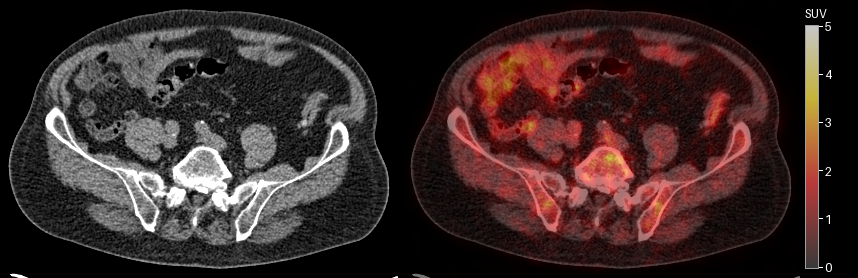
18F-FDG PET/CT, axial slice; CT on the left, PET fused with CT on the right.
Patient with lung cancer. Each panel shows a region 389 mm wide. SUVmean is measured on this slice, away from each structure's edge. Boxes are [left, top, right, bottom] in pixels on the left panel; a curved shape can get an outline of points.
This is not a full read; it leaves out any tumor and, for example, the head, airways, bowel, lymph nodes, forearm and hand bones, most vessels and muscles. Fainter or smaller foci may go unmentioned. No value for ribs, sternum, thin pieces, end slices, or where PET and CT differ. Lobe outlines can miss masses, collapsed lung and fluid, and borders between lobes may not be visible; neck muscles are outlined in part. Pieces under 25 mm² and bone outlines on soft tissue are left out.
Pelvic level.
[{"structure": "left iliac artery", "location": "[196, 120, 209, 130]"}, {"structure": "right iliac artery", "location": "[165, 120, 178, 135]"}, {"structure": "left iliac vein", "location": "[197, 130, 226, 149]"}, {"structure": "right iliac vein", "location": "[164, 134, 176, 149]"}, {"structure": "left deep back muscles", "location": "[200, 214, 230, 242]", "uptake": "SUVmean about 0.7"}, {"structure": "right deep back muscles", "location": "[160, 208, 189, 238]", "uptake": "SUVmean about 0.7"}, {"structure": "left gluteus maximus", "location": "[257, 213, 301, 241]", "uptake": "SUVmean about 0.8"}, {"structure": "right gluteus maximus", "location": "[82, 202, 135, 233]", "uptake": "SUVmean about 0.6"}, {"structure": "left gluteus medius", "location": "outline 342,153 347,156 346,170 332,192 276,215 265,213 268,203 280,191 309,179", "uptake": "SUVmean about 0.8"}, {"structure": "right gluteus medius", "location": "outline 47,136 52,136 74,156 121,183 129,194 129,206 117,206 62,181 51,169 45,144", "uptake": "SUVmean about 0.9"}, {"structure": "left psoas", "location": "[240, 125, 273, 165]", "uptake": "SUVmean about 0.9"}, {"structure": "left iliacus", "location": "[262, 156, 316, 178]", "uptake": "SUVmean about 0.8"}, {"structure": "right psoas", "location": "[127, 120, 163, 156]", "uptake": "SUVmean about 1.0"}, {"structure": "right iliacus", "location": "[96, 153, 133, 165]"}, {"structure": "left ilium", "location": "outline 336,120 346,128 346,149 307,175 274,190 259,211 249,235 237,241 236,219 256,195 257,183 260,180 281,182 309,170 327,150 331,126", "uptake": "SUVmean about 1.7"}, {"structure": "right ilium", "location": "outline 54,106 64,114 72,138 88,154 110,165 136,171 138,184 158,210 152,232 145,229 136,215 127,186 115,172 80,155 48,129 45,119", "uptake": "SUVmean about 1.6"}, {"structure": "sacrum", "location": "outline 179,177 197,185 226,188 224,192 228,196 233,195 234,188 251,180 256,187 243,201 222,207 211,199 212,190 205,193 195,187 179,185 174,181 and [139, 171, 184, 202] and [193, 208, 201, 222]", "uptake": "SUVmean about 1.2"}, {"structure": "vertebra", "location": "[174, 146, 230, 185]", "uptake": "SUVmean about 2.1"}]